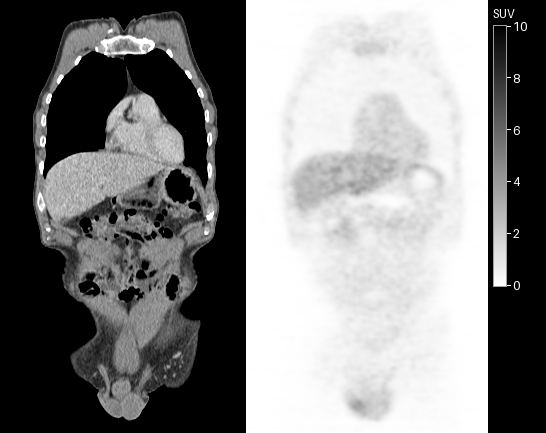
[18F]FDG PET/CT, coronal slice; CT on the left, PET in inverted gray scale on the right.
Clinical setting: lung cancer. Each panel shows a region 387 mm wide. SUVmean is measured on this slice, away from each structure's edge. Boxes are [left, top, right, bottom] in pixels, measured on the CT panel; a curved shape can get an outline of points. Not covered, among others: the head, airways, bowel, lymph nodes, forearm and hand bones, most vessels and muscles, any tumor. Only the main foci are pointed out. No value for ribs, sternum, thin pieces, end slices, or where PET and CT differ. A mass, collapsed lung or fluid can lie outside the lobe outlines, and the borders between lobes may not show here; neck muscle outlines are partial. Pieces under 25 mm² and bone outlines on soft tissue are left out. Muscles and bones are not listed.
The plane lies in the front part of the trunk.
On this slice:
- Gallbladder: [59, 217, 69, 222]
- Liver: [43, 152, 164, 220]; mean SUV 2.6
- Lower lobe of the left lung: [186, 156, 206, 183]
- Lower lobe of the right lung: [43, 139, 98, 173]; mean SUV 0.3, well below the liver
- Middle lobe of the right lung: [45, 101, 110, 147]; mean SUV 0.4, well below the liver
- Upper lobe of the left lung: [125, 49, 206, 162]; mean SUV 0.4, well below the liver
- Upper lobe of the right lung: [51, 52, 125, 108]; mean SUV 0.3, well below the liver
- Heart muscle: [146, 120, 185, 164]; mean SUV 1.5, below the liver
- Right atrium: [103, 105, 124, 143]; mean SUV 1.4, below the liver
- Left ventricle: [158, 127, 181, 160]; mean SUV 1.7, below the liver
- Right ventricle: [117, 101, 160, 160]; mean SUV 1.8, below the liver
- Portal or splenic vein: [101, 178, 105, 181]
- Pulmonary artery: [136, 94, 154, 104]; mean SUV 1.5, below the liver